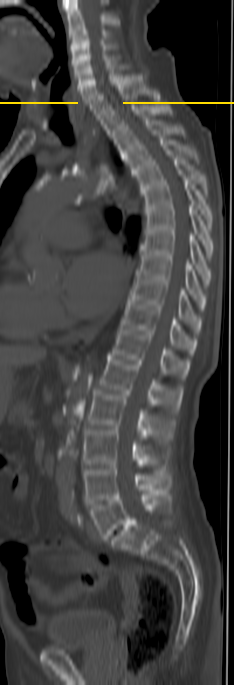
The yellow line on this side view shows where the following axial slice lies.
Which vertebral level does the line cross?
The slice is at T1.
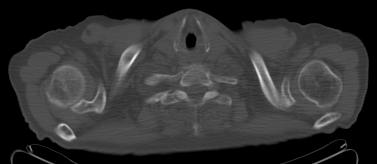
Axial CT, bone window.
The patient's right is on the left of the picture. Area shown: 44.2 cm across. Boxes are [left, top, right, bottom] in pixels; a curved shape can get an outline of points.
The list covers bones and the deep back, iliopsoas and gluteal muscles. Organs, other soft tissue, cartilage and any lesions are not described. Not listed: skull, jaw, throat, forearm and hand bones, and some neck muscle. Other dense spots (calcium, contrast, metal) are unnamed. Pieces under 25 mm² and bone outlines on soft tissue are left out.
[{"structure": "part of C7", "location": "[186, 64, 201, 69]"}, {"structure": "T1 vertebra", "location": "[180, 71, 212, 86] and [202, 95, 214, 100] and [182, 96, 188, 100]"}, {"structure": "part of T2", "location": "[161, 91, 186, 104] and [204, 92, 231, 105]"}, {"structure": "left 1st rib", "location": "[211, 75, 236, 84]"}, {"structure": "right 1st rib", "location": "[145, 71, 182, 84]"}, {"structure": "right 2nd rib", "location": "[150, 92, 168, 101]"}, {"structure": "left clavicle", "location": "outline 254,53 260,56 288,110 275,106 265,95 252,60"}, {"structure": "right clavicle", "location": "[117, 44, 139, 82]"}, {"structure": "left humerus", "location": "[298, 61, 341, 108]"}, {"structure": "right humerus", "location": "[46, 64, 85, 109]"}, {"structure": "left scapula", "location": "[280, 80, 304, 108] and [314, 111, 339, 128]"}, {"structure": "right scapula", "location": "[69, 86, 106, 113] and [55, 123, 75, 141]"}, {"structure": "left deep back muscles", "location": "[202, 103, 227, 128]"}, {"structure": "right deep back muscles", "location": "[163, 105, 188, 129]"}]